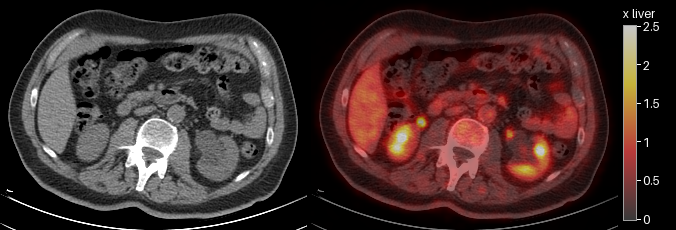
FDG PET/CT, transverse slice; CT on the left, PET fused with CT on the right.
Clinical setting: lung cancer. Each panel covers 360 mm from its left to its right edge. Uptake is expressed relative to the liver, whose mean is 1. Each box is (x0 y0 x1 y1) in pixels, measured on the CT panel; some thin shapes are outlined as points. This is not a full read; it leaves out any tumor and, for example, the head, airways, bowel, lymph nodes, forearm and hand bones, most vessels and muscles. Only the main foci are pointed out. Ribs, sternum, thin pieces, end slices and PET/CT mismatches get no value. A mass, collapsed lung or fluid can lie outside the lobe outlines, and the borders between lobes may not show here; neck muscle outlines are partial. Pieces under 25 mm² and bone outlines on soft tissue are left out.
The slice passes through the abdomen.
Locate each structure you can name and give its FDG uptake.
| Structure | Location | Uptake |
|---|---|---|
| left kidney | (197 132 238 180) | mean uptake 1.2 times the liver's |
| right kidney | (76 123 109 161) | mean uptake 1.8 times the liver's |
| liver | (37 63 75 152) | mean uptake on this slice 1.0 times the whole liver's mean |
| pancreas | (128 91 150 99) | - |
| aorta | (167 104 184 122) | mean uptake 0.8 times the liver's |
| inferior vena cava | (134 105 154 115) | - |
| left deep back muscles | (148 175 201 203) | mean uptake 0.4 times the liver's |
| right deep back muscles | (82 160 134 193) | mean uptake 0.4 times the liver's |
| left psoas | (175 132 188 166) | mean uptake 0.3 times the liver's |
| right psoas | (111 119 135 147) | mean uptake 0.4 times the liver's |
| vertebrae (parts of two levels) | (119 119 176 177) and (134 156 159 190) | mean uptake 0.9 times the liver's |
| right ribs | (30 95 36 106) and (43 146 54 157) | - |
| left ribs | (267 128 272 143) and (236 171 248 180) | - |
Increased uptake in or close to the left kidney lies at (224 145 233 155); peak over 2.5 x liver, where the scale ends. Increased uptake in or close to the right kidney lies at (82 129 95 151) and (107 119 112 125); highest among them: peak over 2.5 x liver, where the scale ends.